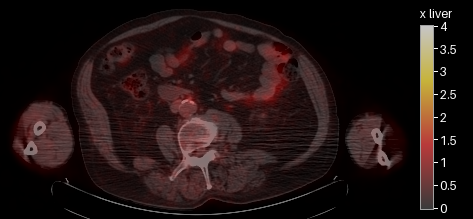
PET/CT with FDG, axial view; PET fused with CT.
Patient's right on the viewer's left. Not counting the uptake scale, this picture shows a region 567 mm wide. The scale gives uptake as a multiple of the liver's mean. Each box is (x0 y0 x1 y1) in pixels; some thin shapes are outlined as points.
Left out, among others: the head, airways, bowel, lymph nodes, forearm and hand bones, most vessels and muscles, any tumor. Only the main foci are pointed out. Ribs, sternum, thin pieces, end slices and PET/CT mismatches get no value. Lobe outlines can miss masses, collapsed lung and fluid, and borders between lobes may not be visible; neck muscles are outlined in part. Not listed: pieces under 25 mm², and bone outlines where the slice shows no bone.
Abdomen.
Aorta (180 99 195 116): mean uptake 0.6 times the liver's. The inferior vena cava is at (170 100 180 112). Left deep back muscles, (211 156 260 190), mean uptake 0.2 times the liver's. The right deep back muscles are at (148 171 203 199), mean uptake 0.3 times the liver's. Left psoas, (214 112 240 144), mean uptake 0.2 times the liver's. Right psoas (157 126 176 159): mean uptake 0.3 times the liver's. Vertebra (170 119 215 188): mean uptake 0.5 times the liver's.